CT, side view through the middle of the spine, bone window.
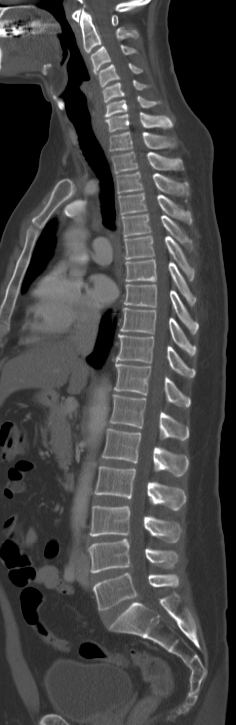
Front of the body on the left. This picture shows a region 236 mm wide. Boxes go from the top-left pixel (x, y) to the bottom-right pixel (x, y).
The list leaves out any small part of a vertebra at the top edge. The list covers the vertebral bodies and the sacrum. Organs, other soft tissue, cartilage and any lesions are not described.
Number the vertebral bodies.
[{"structure": "C1", "location": "(72, 10) to (81, 21) (anterior arch)"}, {"structure": "C2", "location": "(80, 10) to (100, 52) (with the dens)"}, {"structure": "C3", "location": "(91, 49) to (107, 66)"}, {"structure": "C4", "location": "(99, 67) to (116, 84)"}, {"structure": "C5", "location": "(103, 85) to (121, 98)"}, {"structure": "C6", "location": "(107, 101) to (126, 112)"}, {"structure": "C7", "location": "(108, 116) to (129, 130)"}, {"structure": "T1", "location": "(110, 133) to (132, 150)"}, {"structure": "T2", "location": "(113, 153) to (136, 171)"}, {"structure": "T3", "location": "(117, 174) to (140, 192)"}, {"structure": "T4", "location": "(119, 194) to (145, 213)"}, {"structure": "T5", "location": "(124, 215) to (149, 235)"}, {"structure": "T6", "location": "(125, 236) to (152, 258)"}, {"structure": "T7", "location": "(127, 260) to (155, 280)"}, {"structure": "T8", "location": "(126, 284) to (155, 306)"}, {"structure": "T9", "location": "(124, 309) to (155, 331)"}, {"structure": "T10", "location": "(119, 335) to (152, 361)"}, {"structure": "T11", "location": "(116, 364) to (149, 393)"}, {"structure": "T12", "location": "(111, 396) to (145, 426)"}, {"structure": "L1", "location": "(104, 430) to (139, 461)"}, {"structure": "L2", "location": "(95, 468) to (135, 496)"}, {"structure": "L3", "location": "(91, 507) to (129, 535)"}, {"structure": "L4", "location": "(90, 541) to (129, 571)"}, {"structure": "L5", "location": "(95, 575) to (135, 609)"}, {"structure": "sacrum and coccyx", "location": "(108, 598) to (207, 713)"}]